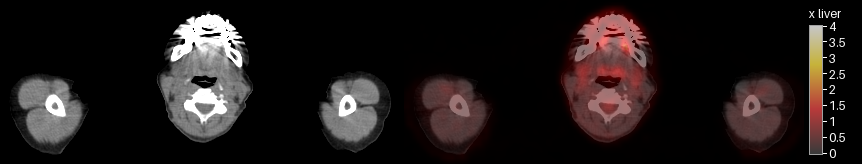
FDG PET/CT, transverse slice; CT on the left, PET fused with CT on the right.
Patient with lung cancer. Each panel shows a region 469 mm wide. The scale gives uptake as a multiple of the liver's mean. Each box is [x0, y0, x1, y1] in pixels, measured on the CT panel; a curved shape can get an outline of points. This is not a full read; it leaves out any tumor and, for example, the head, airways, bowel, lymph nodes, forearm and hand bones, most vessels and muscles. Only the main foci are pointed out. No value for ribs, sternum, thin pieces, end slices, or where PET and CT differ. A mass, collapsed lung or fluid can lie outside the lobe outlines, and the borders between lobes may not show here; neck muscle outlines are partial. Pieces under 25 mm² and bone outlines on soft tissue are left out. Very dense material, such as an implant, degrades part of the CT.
Level of the middle cervical spine.
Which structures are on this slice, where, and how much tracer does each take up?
Anatomy and uptake:
- Left humerus: [339, 94, 356, 115]; about 0.4 x liver
- Right humerus: [45, 94, 64, 115]; about 0.4 x liver
- Cervical vertebrae (parts of two levels): [198, 89, 209, 92] and [184, 92, 226, 122]
There is a focus of increased uptake at the level of the middle of the neck, over 4 cm in front of the spine (up to 1.8 x liver), at [218, 41, 224, 50]. A focus of increased uptake lies at the level of the middle of the neck, over 4 cm in front of the spine, near the midline, at [197, 37, 202, 43]; up to 1.6 x liver.